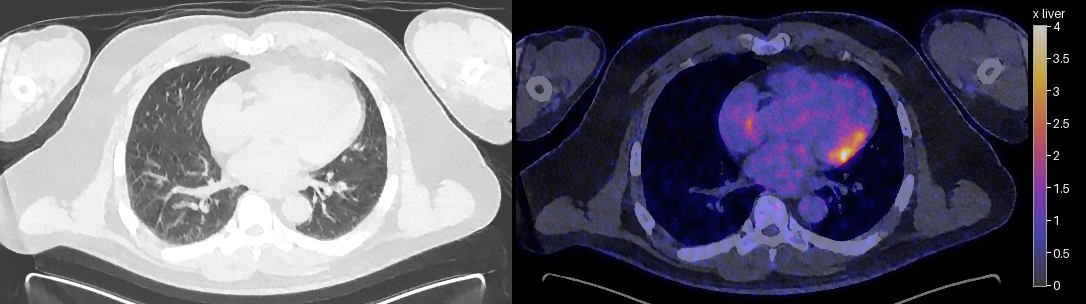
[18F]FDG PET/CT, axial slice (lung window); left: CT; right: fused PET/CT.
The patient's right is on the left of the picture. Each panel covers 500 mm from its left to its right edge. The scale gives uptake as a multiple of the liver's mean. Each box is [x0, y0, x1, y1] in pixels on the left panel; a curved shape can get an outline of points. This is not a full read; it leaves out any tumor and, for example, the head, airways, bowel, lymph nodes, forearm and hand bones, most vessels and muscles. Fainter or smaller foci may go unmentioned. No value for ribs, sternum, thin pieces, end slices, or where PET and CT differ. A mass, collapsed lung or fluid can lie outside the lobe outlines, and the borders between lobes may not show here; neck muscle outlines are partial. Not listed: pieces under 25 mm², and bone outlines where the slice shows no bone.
Thoracic level.
The left lower lobe is at [296, 166, 387, 239], mean uptake 0.3 times the liver's. Right lower lobe, [124, 137, 248, 245], mean uptake 0.3 times the liver's. Right middle lobe, [127, 54, 249, 150], mean uptake 0.2 times the liver's. The left upper lobe is at [327, 73, 387, 172], mean uptake 0.3 times the liver's. The myocardium is at outline 323,81 340,81 353,89 360,108 359,122 353,136 336,156 327,162 309,163 301,154 316,154 327,149 345,130 351,113 348,100 340,91 328,90 311,99 293,120 284,119 280,111 304,89, mean uptake 1.6 times the liver's. Left atrium [232, 138, 297, 187]: mean uptake 0.9 times the liver's. Right atrium, [203, 83, 243, 151], mean uptake 1.1 times the liver's. The left ventricle is at [274, 91, 350, 154], mean uptake 1.1 times the liver's. Right ventricle, [252, 64, 322, 110], mean uptake 0.9 times the liver's. The aorta is at [242, 105, 271, 135] and [282, 196, 311, 222], mean uptake 0.9 times the liver's. Left deep back muscles [261, 246, 311, 270]: mean uptake 0.2 times the liver's. Right deep back muscles [201, 246, 251, 274]: mean uptake 0.2 times the liver's. Left humerus [462, 57, 486, 83]: mean uptake 0.2 times the liver's. Right humerus, [9, 76, 36, 101], mean uptake 0.2 times the liver's. Sternum at [236, 35, 267, 53]. Vertebrae (parts of two levels), [221, 196, 291, 255] and [253, 249, 260, 262], mean uptake 0.8 times the liver's. Right ribs at [114, 144, 125, 176] and [120, 205, 139, 234] and outline 232,220 236,224 234,230 213,251 187,259 172,260 164,256 164,252 171,249 210,240. Left ribs: [326, 51, 334, 59] and [381, 104, 394, 139] and [378, 177, 396, 213] and outline 275,218 303,237 318,241 348,241 356,237 359,242 340,254 301,247 283,231 275,229.